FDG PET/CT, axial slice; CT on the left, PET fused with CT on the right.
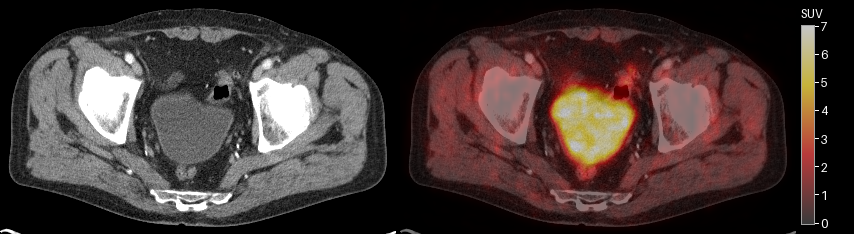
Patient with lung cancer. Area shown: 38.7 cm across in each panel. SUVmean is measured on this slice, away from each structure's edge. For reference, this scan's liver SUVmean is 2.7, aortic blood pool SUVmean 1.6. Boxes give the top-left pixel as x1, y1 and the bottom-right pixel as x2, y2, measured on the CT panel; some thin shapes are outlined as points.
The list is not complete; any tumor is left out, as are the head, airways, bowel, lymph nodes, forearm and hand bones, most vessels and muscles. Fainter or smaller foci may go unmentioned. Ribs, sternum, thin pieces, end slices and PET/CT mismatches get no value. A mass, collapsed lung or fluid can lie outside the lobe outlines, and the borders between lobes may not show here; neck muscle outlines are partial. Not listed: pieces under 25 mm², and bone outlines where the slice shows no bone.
Pelvis.
Bladder x1=151 y1=94 x2=232 y2=162: peak above the display maximum of SUV 7. Left external iliac or femoral artery: x1=263 y1=58 x2=272 y2=68. Right external iliac or femoral artery at x1=124 y1=52 x2=134 y2=62. Left external iliac or femoral vein at x1=252 y1=66 x2=263 y2=79. Right external iliac or femoral vein: x1=132 y1=61 x2=142 y2=74. Left gluteus maximus, x1=232 y1=149 x2=362 y2=210, mean SUV 0.8. The right gluteus maximus is at outline 38,135 78,154 97,158 134,178 151,203 145,208 138,207 125,197 102,188 36,173 32,167 32,146, mean SUV 0.9. The left gluteus medius is at x1=315 y1=91 x2=362 y2=154, mean SUV 1.1. Right gluteus medius x1=29 y1=72 x2=68 y2=142: mean SUV 1.2. The left gluteus minimus is at outline 330,80 339,84 339,102 333,122 313,142 292,148 292,144 320,117, mean SUV 1.2. The right gluteus minimus is at outline 61,67 68,72 69,93 75,105 94,127 97,136 78,130 58,106 56,87, mean SUV 1.4. The left iliopsoas muscle is at x1=269 y1=55 x2=319 y2=80, mean SUV 0.9. The right iliopsoas muscle is at x1=76 y1=43 x2=128 y2=76, mean SUV 1.0. The left iliac bone and acetabulum are at x1=249 y1=78 x2=308 y2=151, mean SUV 0.8. The right iliac bone and acetabulum are at x1=80 y1=66 x2=142 y2=143, mean SUV 0.8. Sacrum, x1=150 y1=189 x2=231 y2=210, mean SUV 0.6. The left femur is at x1=278 y1=93 x2=304 y2=118, mean SUV 0.5.